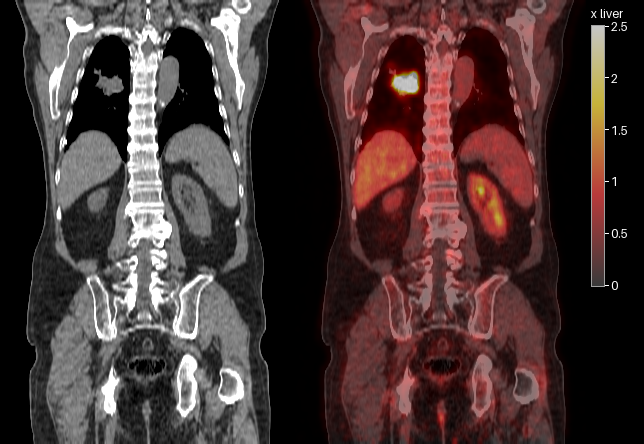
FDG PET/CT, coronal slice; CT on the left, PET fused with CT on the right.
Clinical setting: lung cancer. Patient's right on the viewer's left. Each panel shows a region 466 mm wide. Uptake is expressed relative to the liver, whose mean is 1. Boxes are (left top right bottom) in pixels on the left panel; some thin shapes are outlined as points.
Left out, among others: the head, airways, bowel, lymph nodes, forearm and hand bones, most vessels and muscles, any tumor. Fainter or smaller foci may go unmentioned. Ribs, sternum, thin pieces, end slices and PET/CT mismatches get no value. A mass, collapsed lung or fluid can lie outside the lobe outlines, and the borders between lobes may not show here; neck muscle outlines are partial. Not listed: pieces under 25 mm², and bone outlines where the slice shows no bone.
The plane lies in the back part of the trunk.
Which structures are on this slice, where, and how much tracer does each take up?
Outlined structures:
Left kidney: (172 175 210 237); about 1.1 x liver
Right kidney: (88 188 107 212)
Liver: (59 131 121 208); mean uptake on this slice 1.0 times the whole liver's mean
Lower lobe of the left lung: (158 34 228 152); about 0.3 x liver
Lower lobe of the right lung: (67 47 129 158); about 0.3 x liver
Upper lobe of the left lung: outline 179,28 184,28 185,31 193,31 196,37 203,41 204,49 210,59 212,83 208,83 204,77 201,77 195,68 191,41 183,37 182,33 174,33; about 0.2 x liver
Upper lobe of the right lung: (90 38 123 62); about 0.3 x liver
Spleen: (165 125 236 205); about 0.7 x liver
Aorta: (158 56 178 105); about 0.6 x liver
Left paraspinal muscles: (151 0 170 30); about 0.4 x liver
Right paraspinal muscles: (125 3 144 30); about 0.5 x liver
Left gluteus maximus: (240 350 243 355)
Right gluteus maximus: (48 319 90 443); about 0.3 x liver
Left gluteus medius: (201 285 245 365); about 0.3 x liver
Right gluteus medius: (71 285 92 327); about 0.3 x liver
Left psoas muscle: (166 200 183 268); about 0.3 x liver
Right psoas muscle: (110 197 125 259); about 0.3 x liver
Left iliac bone: (175 275 212 337); about 0.5 x liver
Left pelvic bone: (177 353 196 415); about 0.5 x liver
Right iliac bone: (86 275 113 340); about 0.4 x liver
Right pelvic bone: (102 369 118 415); about 0.3 x liver
Sacrum: (112 297 150 337) and (152 294 178 334); about 0.2 x liver
Left femur: (218 369 242 402); about 0.1 x liver
Left humerus: (232 0 250 15); about 0.2 x liver
Left scapula: outline 228,6 229,9 233,9 236,16 239,16 239,24 236,31 236,65 239,77 244,84 239,108 236,93 237,81 226,52 224,34 220,27 214,27 211,24 211,19 216,19 220,15 221,9 227,9; about 0.3 x liver
Right scapula: outline 67,16 74,19 77,25 83,25 84,28 86,25 91,25 91,27 89,30 80,30 79,33 75,33 70,41 68,55 58,84 57,108 59,115 58,118 52,118 49,81 55,66 61,66 67,55 67,44 70,40; about 0.4 x liver
Vertebrae (parts of 16 levels): (147 9 149 21) and (165 19 171 24) and (142 25 157 33) and (127 28 146 43) and (150 34 160 43) and (135 47 157 68) and (133 66 155 83) and (132 84 154 99) and (130 97 154 115) and (129 113 155 130) and (128 131 156 146) and (128 147 157 165) and (128 166 160 187) and (128 188 162 208) and (130 209 163 230) and (128 231 165 246) and (151 250 165 255) and (117 256 137 268) and (152 256 165 268) and (113 272 136 293) and (150 272 178 293); about 0.7 x liver
Right ribs: (95 25 126 37) and (129 44 135 55) and (83 47 92 58) and (130 63 133 71) and (76 69 83 80) and (71 88 77 102) and (66 113 71 124) and (59 138 65 149) and (56 169 58 183) and (56 209 60 218)
Left ribs: (182 19 198 30) and (163 34 168 43) and (205 44 213 55) and (158 50 162 58) and (213 66 217 80) and (215 88 220 99) and (219 106 225 118) and (224 125 229 137) and (234 150 239 165) and (240 184 242 196) and (236 219 239 224)
On PET there is increased uptake at (185 188 186 193), in or next to the left kidney (up to 2.1 x liver).
Focal uptake in the right lung field, in or next to the lower lobe of the right lung, at (97 72 124 93): peak above the display maximum of 2.5 x liver.